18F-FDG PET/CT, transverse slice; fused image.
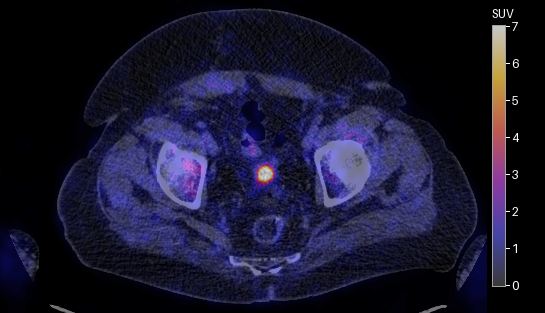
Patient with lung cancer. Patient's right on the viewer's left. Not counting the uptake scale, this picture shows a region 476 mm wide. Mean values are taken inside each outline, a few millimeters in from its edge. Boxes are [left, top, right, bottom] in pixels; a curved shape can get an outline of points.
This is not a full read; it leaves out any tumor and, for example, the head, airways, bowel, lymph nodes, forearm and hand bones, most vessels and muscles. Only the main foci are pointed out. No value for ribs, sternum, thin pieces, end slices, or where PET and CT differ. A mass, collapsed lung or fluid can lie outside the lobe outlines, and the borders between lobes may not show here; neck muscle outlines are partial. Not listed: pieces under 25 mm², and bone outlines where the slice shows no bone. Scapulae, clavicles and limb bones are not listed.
The slice passes through the pelvis.
Structures:
Left iliac artery: [308, 120, 320, 132]
Right iliac artery: [202, 130, 210, 140]
Left iliac vein: [302, 132, 313, 149]
Right iliac vein: [207, 138, 218, 154]
Left gluteus maximus: [304, 198, 432, 266]; SUVmean 0.7
Right gluteus maximus: [114, 215, 227, 273]; SUVmean 0.8
Left gluteus medius: [381, 146, 423, 205]; SUVmean 0.8
Right gluteus medius: [100, 155, 147, 216]; SUVmean 1.0
Left gluteus minimus: [367, 140, 397, 194]; SUVmean 0.8
Right gluteus minimus: outline 134,150 138,150 150,176 166,195 167,202 154,199 131,176 131,153; SUVmean 1.0
Left iliopsoas: [317, 110, 375, 140]; SUVmean 1.0
Right iliopsoas: [145, 118, 203, 152]; SUVmean 1.1
Left hip bone: [314, 140, 370, 207]; SUVmean 1.0
Right hip bone: [156, 142, 205, 208]; SUVmean 1.6
Sacrum: [229, 254, 299, 274]; SUVmean 0.6
There is also increased uptake at [258, 166, 272, 182] (peak above SUV 7, the top of the scale).